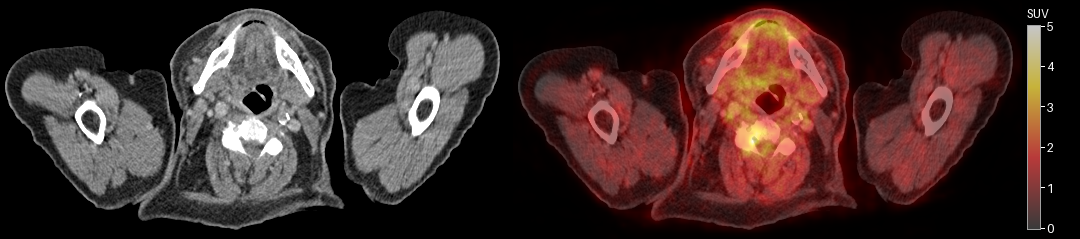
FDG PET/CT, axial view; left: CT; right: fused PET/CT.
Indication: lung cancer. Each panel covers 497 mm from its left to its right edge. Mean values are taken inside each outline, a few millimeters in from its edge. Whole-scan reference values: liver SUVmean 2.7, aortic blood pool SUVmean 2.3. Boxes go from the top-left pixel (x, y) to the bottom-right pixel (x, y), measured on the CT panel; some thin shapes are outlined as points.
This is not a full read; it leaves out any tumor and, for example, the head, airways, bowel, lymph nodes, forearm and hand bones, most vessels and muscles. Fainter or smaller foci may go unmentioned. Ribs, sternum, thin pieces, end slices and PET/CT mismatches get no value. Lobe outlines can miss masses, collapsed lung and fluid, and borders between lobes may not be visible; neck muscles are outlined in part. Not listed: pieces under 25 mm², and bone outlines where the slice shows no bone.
Level of the middle cervical spine.
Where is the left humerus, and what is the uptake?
At (409, 85) to (439, 134); SUVmean 0.8.
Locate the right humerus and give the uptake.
At (75, 100) to (105, 143); SUVmean 1.0.
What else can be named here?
Cervical vertebrae (parts of two levels): (223, 120) to (267, 151) and (268, 140) to (280, 154) and (263, 144) to (270, 151); SUVmean 2.6
A focus of increased uptake lies at the level of the middle of the neck, right of the midline, next to the spine, at (238, 137) to (243, 143); peak SUV 4.7 in this picture. At the edge of a vertebra, degenerative change or muscle can take up FDG; infection, inflammation or a tumor can look the same.